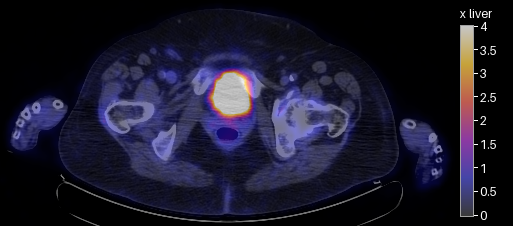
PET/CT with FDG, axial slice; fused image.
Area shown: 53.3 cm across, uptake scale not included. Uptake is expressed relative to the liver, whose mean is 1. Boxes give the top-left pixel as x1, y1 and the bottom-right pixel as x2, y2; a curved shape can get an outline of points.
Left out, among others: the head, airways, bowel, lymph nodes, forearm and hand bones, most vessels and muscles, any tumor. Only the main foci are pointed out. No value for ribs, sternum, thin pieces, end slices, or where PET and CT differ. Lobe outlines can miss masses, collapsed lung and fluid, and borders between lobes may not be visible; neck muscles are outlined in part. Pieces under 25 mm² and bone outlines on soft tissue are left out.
Pelvis.
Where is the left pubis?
At x1=239 y1=70 x2=262 y2=97.
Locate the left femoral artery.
At x1=289 y1=73 x2=297 y2=81.
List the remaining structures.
Right iliopsoas muscle: x1=136 y1=80 x2=157 y2=98; about 0.4 x liver
Left iliopsoas muscle: x1=303 y1=81 x2=323 y2=100; about 0.3 x liver
Right superior pubic ramus: x1=192 y1=69 x2=213 y2=94
Right ischium: x1=152 y1=126 x2=175 y2=160; about 0.6 x liver
Left femoral vein: x1=280 y1=76 x2=289 y2=84
Left acetabulum and ischium: x1=272 y1=100 x2=306 y2=158; about 0.4 x liver
Right femoral vein: x1=166 y1=71 x2=176 y2=82
Right femoral artery: x1=158 y1=71 x2=165 y2=78
Bladder: x1=208 y1=72 x2=248 y2=113; peak above the display maximum of 4 x liver
Left femur: x1=279 y1=98 x2=348 y2=136; about 0.3 x liver
Right femur: x1=105 y1=101 x2=154 y2=133; about 0.3 x liver
Left gluteus maximus: x1=248 y1=144 x2=340 y2=191; about 0.3 x liver
Right gluteus maximus: x1=123 y1=142 x2=209 y2=186; about 0.3 x liver